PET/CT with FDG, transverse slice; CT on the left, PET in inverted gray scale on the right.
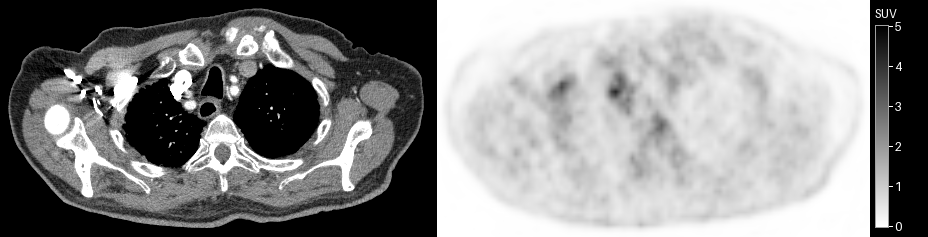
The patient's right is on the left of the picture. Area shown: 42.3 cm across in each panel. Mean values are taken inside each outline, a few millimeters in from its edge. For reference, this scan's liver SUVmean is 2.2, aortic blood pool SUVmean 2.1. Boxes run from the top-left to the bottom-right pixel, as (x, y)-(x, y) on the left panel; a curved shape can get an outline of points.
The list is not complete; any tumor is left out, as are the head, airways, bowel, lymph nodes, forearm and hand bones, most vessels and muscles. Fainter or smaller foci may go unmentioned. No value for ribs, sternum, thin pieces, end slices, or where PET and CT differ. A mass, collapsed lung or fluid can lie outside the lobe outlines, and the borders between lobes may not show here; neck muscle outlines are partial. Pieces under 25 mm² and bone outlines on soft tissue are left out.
The slice passes through the chest.
Lower lobe of the left lung at (244, 134)-(300, 157). The upper lobe of the left lung is at (233, 65)-(319, 145), mean SUV 0.6, well below the liver. Upper lobe of the right lung, (123, 78)-(205, 167), mean SUV 0.8, well below the liver. Left paraspinal muscles, (229, 168)-(257, 190), mean SUV 1.1. The right paraspinal muscles are at (184, 169)-(217, 191), mean SUV 1.1. Left clavicle (237, 34)-(259, 54): mean SUV 1.1. Right clavicle, (177, 43)-(203, 64), mean SUV 1.1. The right humerus is at (44, 104)-(73, 137), mean SUV 0.9. The left scapula is at outline (361, 120) (370, 123) (371, 133) (354, 149) (349, 172) (352, 189) (343, 188) (342, 172) (337, 165) (316, 167) (301, 180) (295, 177) (324, 160) (335, 158) (352, 126), mean SUV 1.1. Right scapula, outline (74, 117) (83, 124) (98, 155) (122, 169) (122, 172) (95, 164) (90, 171) (92, 195) (89, 197) (82, 193) (74, 152) (56, 142) (56, 138) (70, 128), mean SUV 0.9. Sternum at (227, 28)-(238, 41). Vertebrae (parts of two levels) (206, 115)-(239, 140) and outline (213, 143) (217, 145) (212, 154) (220, 165) (229, 160) (230, 145) (234, 145) (235, 151) (251, 161) (257, 171) (240, 165) (233, 165) (225, 173) (211, 167) (190, 170) (195, 161) (209, 153) and (221, 178)-(226, 190): mean SUV 2.1. Right ribs at (153, 58)-(169, 78) and (115, 89)-(131, 108) and (110, 131)-(123, 150) and (189, 139)-(206, 162) and (132, 161)-(162, 176). Left ribs: (267, 35)-(291, 65) and (313, 78)-(328, 104) and (317, 120)-(329, 142) and outline (240, 139) (250, 151) (261, 158) (302, 162) (288, 170) (259, 167) (242, 153) (238, 145).
There is a focus of increased uptake in the chest, right of the midline, next to the upper lobe of the right lung (SUV up to 4.2 here), at (173, 88)-(183, 96).